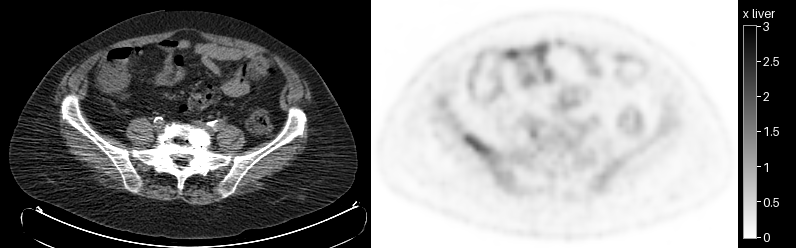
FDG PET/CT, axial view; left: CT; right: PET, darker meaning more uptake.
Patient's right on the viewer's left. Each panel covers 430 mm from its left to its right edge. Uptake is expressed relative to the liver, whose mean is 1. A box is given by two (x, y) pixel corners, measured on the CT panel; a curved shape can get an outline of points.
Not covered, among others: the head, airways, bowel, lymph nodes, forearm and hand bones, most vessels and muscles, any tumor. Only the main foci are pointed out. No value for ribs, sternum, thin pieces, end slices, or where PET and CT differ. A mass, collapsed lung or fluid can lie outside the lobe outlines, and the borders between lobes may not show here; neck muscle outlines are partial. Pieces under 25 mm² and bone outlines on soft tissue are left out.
Pelvic level.
Outlined structures:
Left iliac artery: (206, 120)-(224, 130)
Right iliac artery: (154, 117)-(162, 124)
Left iliac vein: (196, 122)-(212, 134)
Right iliac vein: (154, 123)-(161, 130)
Left deep back muscles: (186, 179)-(216, 204); mean uptake 0.3 times the liver's
Right deep back muscles: (143, 174)-(176, 199); mean uptake 0.4 times the liver's
Right gluteus maximus: (96, 178)-(104, 182)
Left gluteus medius: outline (295, 140) (300, 140) (302, 147) (286, 166) (252, 186) (241, 185) (243, 178) (260, 161); mean uptake 0.3 times the liver's
Right gluteus medius: outline (65, 129) (73, 130) (102, 153) (118, 172) (119, 179) (116, 181) (109, 178) (73, 153) (64, 140); mean uptake 0.3 times the liver's
Left psoas: (217, 126)-(242, 151); mean uptake 0.3 times the liver's
Left iliacus: (243, 143)-(265, 154)
Right psoas: (128, 119)-(152, 145); mean uptake 0.4 times the liver's
Right iliacus: (109, 139)-(121, 146)
Left ilium: outline (291, 109) (298, 109) (304, 114) (302, 134) (259, 159) (240, 178) (233, 192) (223, 196) (220, 184) (231, 170) (234, 159) (254, 153) (275, 140) (284, 130); mean uptake 0.7 times the liver's
Right ilium: outline (70, 95) (76, 97) (79, 113) (91, 130) (110, 145) (127, 151) (128, 160) (141, 182) (136, 192) (125, 187) (112, 160) (93, 141) (63, 119) (62, 105); mean uptake 0.9 times the liver's
Sacrum: (132, 143)-(230, 169); mean uptake 0.7 times the liver's
Vertebra: (165, 125)-(206, 145) and outline (168, 163) (181, 172) (192, 164) (196, 164) (203, 173) (196, 172) (188, 175) (183, 181) (182, 187) (179, 188) (175, 175) (159, 170) (162, 165)